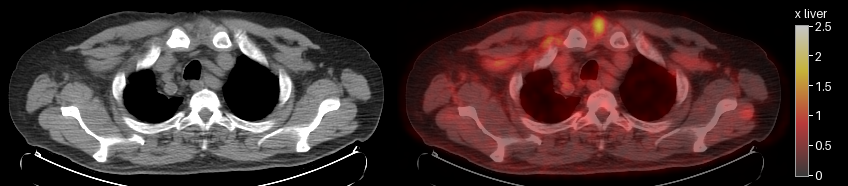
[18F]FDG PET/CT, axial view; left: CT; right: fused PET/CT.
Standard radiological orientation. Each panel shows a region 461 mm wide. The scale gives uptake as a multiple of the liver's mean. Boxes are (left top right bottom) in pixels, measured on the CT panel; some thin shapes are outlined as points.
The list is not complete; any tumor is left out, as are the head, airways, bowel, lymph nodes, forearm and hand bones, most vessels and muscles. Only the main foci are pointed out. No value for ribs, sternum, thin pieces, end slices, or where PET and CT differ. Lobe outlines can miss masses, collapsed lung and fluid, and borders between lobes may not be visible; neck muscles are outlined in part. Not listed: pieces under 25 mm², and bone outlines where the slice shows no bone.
Level of the thoracic inlet.
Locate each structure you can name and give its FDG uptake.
| Structure | Location | Uptake |
|---|---|---|
| upper lobe of the left lung | (224 56 278 120) | about 0.3 x liver |
| upper lobe of the right lung | (125 71 181 121) | about 0.3 x liver |
| left paraspinal muscles | (210 126 234 149) | about 0.4 x liver |
| right paraspinal muscles | (173 126 200 149) | about 0.4 x liver |
| left clavicle | (213 31 232 48) | about 0.5 x liver |
| right clavicle | (165 29 189 47) | about 0.4 x liver |
| left scapula | outline 328,98 336,98 339,105 322,116 307,138 306,150 298,150 296,136 286,133 276,134 259,143 263,137 278,130 308,124 315,117 320,103 | about 0.5 x liver |
| right scapula | outline 71,105 77,107 84,123 96,134 115,138 131,137 135,134 142,142 114,142 107,147 105,158 97,159 94,154 99,148 98,141 74,117 62,113 62,107 | - |
| vertebrae (parts of two levels) | (190 90 218 108) and (177 108 200 129) and (210 109 233 130) | - |
| right ribs | (138 47 159 68) and (113 75 124 99) and outline 181,112 184,114 175,125 150,133 138,131 126,121 128,118 149,125 159,124 | - |
| left ribs | (238 34 265 63) and (279 75 290 103) and (225 113 270 131) | - |
A focus of increased uptake lies in the lower neck or upper chest, near the midline, at (197 19 205 32); up to 1.8 x liver.